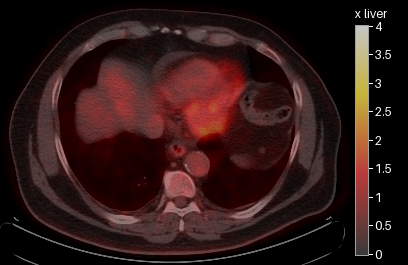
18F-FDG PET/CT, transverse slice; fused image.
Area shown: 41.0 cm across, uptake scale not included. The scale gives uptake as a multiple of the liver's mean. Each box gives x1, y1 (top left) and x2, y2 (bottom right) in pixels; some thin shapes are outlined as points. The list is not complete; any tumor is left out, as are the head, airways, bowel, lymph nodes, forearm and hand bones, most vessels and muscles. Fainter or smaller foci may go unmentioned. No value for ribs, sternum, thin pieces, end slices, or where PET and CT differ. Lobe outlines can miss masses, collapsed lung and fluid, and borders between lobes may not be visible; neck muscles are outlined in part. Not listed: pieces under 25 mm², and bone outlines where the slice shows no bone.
Level of the lung bases and upper abdomen.
On this slice:
Liver: x1=78 y1=60 x2=154 y2=136; here 0.8 times the whole liver's mean
Left lower lobe: x1=198 y1=134 x2=289 y2=207 and x1=283 y1=80 x2=289 y2=87; mean uptake 0.3 times the liver's
Right lower lobe: x1=60 y1=110 x2=168 y2=211; mean uptake 0.3 times the liver's
Right middle lobe: outline 111,41 119,42 102,53 95,79 78,89 72,108 58,111 62,84 76,62 85,53; mean uptake 0.2 times the liver's
Left upper lobe: x1=248 y1=47 x2=287 y2=82
Spleen: x1=236 y1=157 x2=244 y2=164
Myocardium: x1=186 y1=76 x2=229 y2=133
Right ventricle: x1=160 y1=60 x2=218 y2=106; mean uptake 0.8 times the liver's
Aorta: x1=184 y1=151 x2=210 y2=175; mean uptake 0.9 times the liver's
Inferior vena cava: x1=138 y1=115 x2=162 y2=138; mean uptake 0.7 times the liver's
Left deep back muscles: x1=186 y1=214 x2=224 y2=234; mean uptake 0.3 times the liver's
Right deep back muscles: x1=139 y1=215 x2=177 y2=235; mean uptake 0.3 times the liver's
Vertebrae (parts of two levels): x1=165 y1=171 x2=194 y2=197 and x1=164 y1=204 x2=198 y2=215 and x1=179 y1=220 x2=182 y2=230; mean uptake 0.8 times the liver's
Right ribs: x1=52 y1=80 x2=61 y2=106 and x1=55 y1=138 x2=69 y2=176 and x1=109 y1=215 x2=138 y2=223
Left ribs: x1=265 y1=49 x2=280 y2=63 and x1=293 y1=82 x2=301 y2=106 and x1=289 y1=134 x2=298 y2=162 and outline 262,201 267,201 252,215 243,218 230,216 231,214 248,210